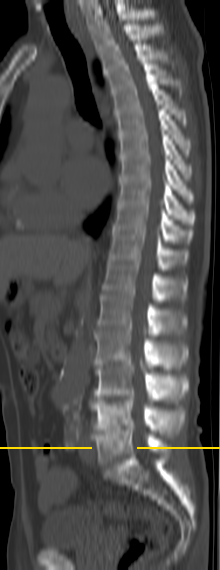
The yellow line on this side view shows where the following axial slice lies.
The slice is at L5.
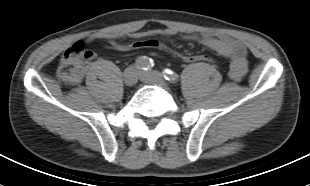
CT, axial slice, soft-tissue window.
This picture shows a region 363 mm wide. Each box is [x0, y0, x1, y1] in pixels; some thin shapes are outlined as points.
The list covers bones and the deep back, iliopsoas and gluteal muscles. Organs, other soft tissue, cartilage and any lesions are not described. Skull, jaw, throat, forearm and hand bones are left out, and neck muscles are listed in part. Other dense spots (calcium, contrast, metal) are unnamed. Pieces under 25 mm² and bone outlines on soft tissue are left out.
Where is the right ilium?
Outline 29,70 38,75 51,95 62,104 76,111 103,115 116,143 116,151 111,161 103,155 97,134 85,120 43,99 25,86 24,79.
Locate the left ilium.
Outline 273,59 281,67 274,84 216,117 204,132 200,153 191,160 186,146 201,110 225,108 244,98 252,92 267,63.
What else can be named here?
Right deep back muscles: [118, 137, 148, 166]
Left gluteus maximus: [210, 145, 235, 156]
Right gluteus medius: outline 26,94 33,95 84,124 94,134 97,146 86,146 37,122 26,106
Left gluteus medius: [205, 85, 281, 146]
Right iliopsoas: [47, 61, 121, 110]
Sacrum: [183, 111, 198, 125] and [107, 115, 120, 125] and [164, 119, 178, 129]
Left deep back muscles: [157, 138, 184, 166]
L5 vertebra: [118, 86, 176, 122] and [134, 122, 174, 147]
Left iliopsoas: [180, 64, 260, 107]